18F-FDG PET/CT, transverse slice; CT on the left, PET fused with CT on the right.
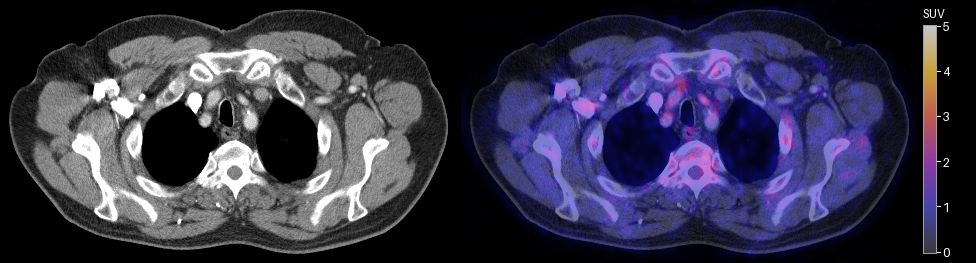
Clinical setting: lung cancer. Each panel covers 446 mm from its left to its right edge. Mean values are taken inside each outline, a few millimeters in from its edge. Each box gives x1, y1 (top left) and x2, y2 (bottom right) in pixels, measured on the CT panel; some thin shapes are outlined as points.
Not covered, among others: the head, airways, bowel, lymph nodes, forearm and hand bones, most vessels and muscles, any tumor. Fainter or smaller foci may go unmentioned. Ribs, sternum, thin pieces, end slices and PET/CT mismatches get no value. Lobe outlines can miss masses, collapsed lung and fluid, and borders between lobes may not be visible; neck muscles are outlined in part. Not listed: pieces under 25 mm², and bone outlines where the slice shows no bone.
The slice passes through the thoracic inlet.
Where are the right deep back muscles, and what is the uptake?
At x1=197 y1=187 x2=231 y2=213; SUVmean 0.8.
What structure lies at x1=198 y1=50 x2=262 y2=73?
Sternum.
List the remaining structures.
Right clavicle: x1=187 y1=62 x2=212 y2=81; SUVmean 1.3
Left ribs: x1=279 y1=70 x2=304 y2=105 and x1=317 y1=123 x2=330 y2=154 and x1=252 y1=154 x2=263 y2=170 and x1=305 y1=172 x2=330 y2=193
Right scapula: outline 78,131 90,133 96,140 101,155 101,173 112,189 115,186 122,188 146,200 155,214 152,219 137,201 123,197 122,193 114,200 115,219 96,213 102,192 92,175 89,161 72,147; SUVmean 1.0
Left scapula: outline 373,137 384,138 387,145 373,157 369,176 359,193 365,214 349,219 349,198 341,196 333,198 315,221 318,205 324,197 336,191 346,191 362,178 362,147; SUVmean 1.1
Right ribs: x1=157 y1=77 x2=179 y2=108 and x1=128 y1=126 x2=141 y2=157 and x1=197 y1=156 x2=215 y2=183 and x1=137 y1=177 x2=171 y2=196
Left clavicle: x1=247 y1=60 x2=272 y2=79; SUVmean 1.5
Right upper lobe: x1=143 y1=103 x2=216 y2=185; SUVmean 0.5
Left deep back muscles: x1=240 y1=186 x2=273 y2=211; SUVmean 0.6
Vertebrae (parts of two levels): x1=215 y1=141 x2=250 y2=156 and outline 245,155 248,169 261,177 265,185 245,183 236,196 224,182 211,188 203,186 206,178 219,169 220,161; SUVmean 1.5
Left upper lobe: x1=257 y1=100 x2=316 y2=180; SUVmean 0.5